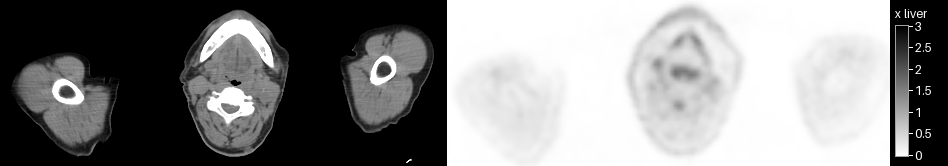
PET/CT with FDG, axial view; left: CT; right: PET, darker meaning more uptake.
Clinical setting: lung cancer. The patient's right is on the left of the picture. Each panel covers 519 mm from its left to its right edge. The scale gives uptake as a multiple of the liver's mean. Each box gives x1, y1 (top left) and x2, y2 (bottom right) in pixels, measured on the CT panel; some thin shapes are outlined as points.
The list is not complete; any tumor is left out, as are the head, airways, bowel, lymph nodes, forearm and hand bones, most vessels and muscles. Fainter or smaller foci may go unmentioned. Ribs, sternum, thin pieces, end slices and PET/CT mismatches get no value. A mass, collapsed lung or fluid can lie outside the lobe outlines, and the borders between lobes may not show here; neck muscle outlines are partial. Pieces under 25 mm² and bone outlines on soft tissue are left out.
Level of the middle cervical spine.
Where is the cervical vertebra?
At x1=207 y1=89 x2=253 y2=123.
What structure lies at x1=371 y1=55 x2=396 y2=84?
Left humerus, mean uptake 0.3 times the liver's.
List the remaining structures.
Right humerus: x1=52 y1=79 x2=82 y2=104; mean uptake 0.2 times the liver's
There is a focus of increased uptake at the level of the middle of the neck, near the midline, in front of the spine (peak uptake 1.6 times the liver's mean), at x1=226 y1=68 x2=248 y2=76.